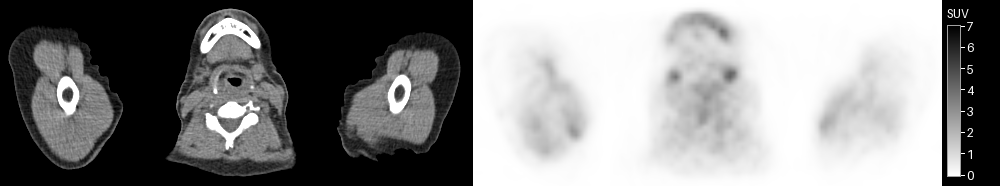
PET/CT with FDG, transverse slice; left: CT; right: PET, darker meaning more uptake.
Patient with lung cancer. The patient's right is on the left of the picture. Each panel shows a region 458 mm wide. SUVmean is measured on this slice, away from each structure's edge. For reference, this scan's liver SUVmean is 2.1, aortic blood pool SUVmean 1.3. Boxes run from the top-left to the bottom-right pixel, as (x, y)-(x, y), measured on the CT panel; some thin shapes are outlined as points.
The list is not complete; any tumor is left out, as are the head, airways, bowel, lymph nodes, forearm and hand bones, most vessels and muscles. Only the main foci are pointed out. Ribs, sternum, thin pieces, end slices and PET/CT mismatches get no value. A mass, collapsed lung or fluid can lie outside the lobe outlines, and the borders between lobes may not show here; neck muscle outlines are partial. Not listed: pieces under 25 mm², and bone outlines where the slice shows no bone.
Level of the middle cervical spine.
| Structure | Location | Uptake |
|---|---|---|
| left deep back muscles (part) | (238, 136)-(255, 152) | - |
| right deep back muscles (part) | (203, 139)-(219, 152) | - |
| left humerus | (388, 74)-(410, 112) | SUVmean 1.2 |
| right humerus | (57, 76)-(78, 113) | SUVmean 1.1 |
| cervical vertebrae (parts of two levels) | (220, 100)-(259, 116) and outline (207, 113) (215, 117) (227, 133) (237, 130) (244, 117) (250, 113) (257, 116) (257, 121) (241, 130) (232, 139) (232, 146) (226, 149) (226, 137) (207, 126) | - |
A focus of increased uptake lies at the level of the middle of the neck, left of the midline, in front of the spine, at (251, 68)-(262, 81); peak SUV 4.2 in this picture. A focus of increased uptake lies at the level of the middle of the neck, over 4 cm in front of the spine, at (230, 17)-(254, 37); peak SUV 4.0 in this picture. Focal uptake at the level of the middle of the neck, right of the midline, in front of the spine, at (198, 73)-(205, 80): peak SUV 3.7 in this picture.